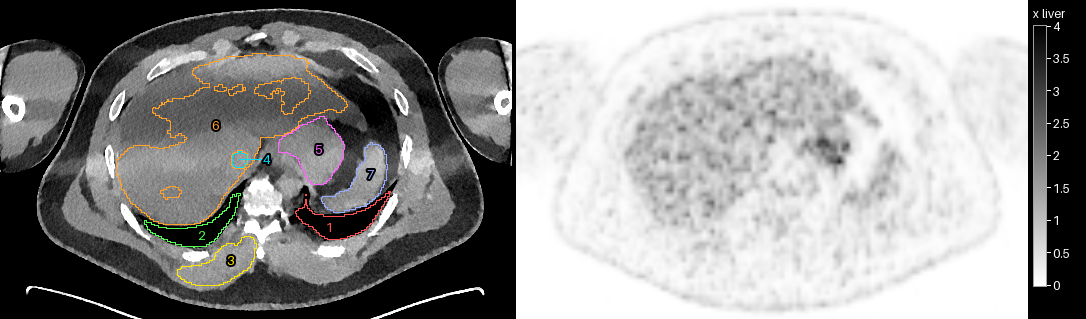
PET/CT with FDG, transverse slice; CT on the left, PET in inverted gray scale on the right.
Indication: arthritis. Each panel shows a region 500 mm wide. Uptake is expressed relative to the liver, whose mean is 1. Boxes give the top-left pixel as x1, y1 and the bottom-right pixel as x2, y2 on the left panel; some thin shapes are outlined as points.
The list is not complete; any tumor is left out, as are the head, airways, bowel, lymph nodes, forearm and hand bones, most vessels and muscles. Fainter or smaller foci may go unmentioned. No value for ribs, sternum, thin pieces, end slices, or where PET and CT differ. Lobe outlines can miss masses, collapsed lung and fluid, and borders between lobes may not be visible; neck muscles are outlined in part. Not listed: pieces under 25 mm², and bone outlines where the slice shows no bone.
Lower chest and upper abdomen.
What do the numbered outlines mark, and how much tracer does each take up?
1: lower lobe of the left lung, about 0.4 x liver
2: lower lobe of the right lung, about 0.5 x liver
3: right paraspinal muscles, about 0.2 x liver
4: IVC
5: stomach with its contents, about 1.4 x liver; in or next to it: up to 3.5 x liver
6: liver, mean uptake on this slice 1.1 times the whole liver's mean
7: spleen, about 1.0 x liver
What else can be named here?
Aorta: x1=278 y1=173 x2=301 y2=196; about 0.6 x liver
Left paraspinal muscles: x1=268 y1=236 x2=331 y2=278; about 0.3 x liver
Left humerus: x1=494 y1=90 x2=511 y2=113; about 0.3 x liver
Right humerus: x1=1 y1=95 x2=23 y2=121; about 0.3 x liver
Sternum: x1=253 y1=34 x2=264 y2=39
Vertebrae (parts of three levels): x1=245 y1=181 x2=277 y2=195 and x1=270 y1=219 x2=278 y2=224 and x1=244 y1=220 x2=257 y2=224 and x1=244 y1=225 x2=280 y2=242 and x1=258 y1=250 x2=263 y2=258
Right ribs: x1=147 y1=62 x2=166 y2=79 and x1=109 y1=92 x2=123 y2=121 and x1=106 y1=146 x2=114 y2=178 and x1=121 y1=206 x2=148 y2=239 and x1=184 y1=251 x2=208 y2=261
Left ribs: x1=347 y1=49 x2=377 y2=73 and x1=395 y1=91 x2=408 y2=114 and x1=403 y1=137 x2=410 y2=168 and x1=368 y1=195 x2=396 y2=236 and x1=317 y1=246 x2=342 y2=256